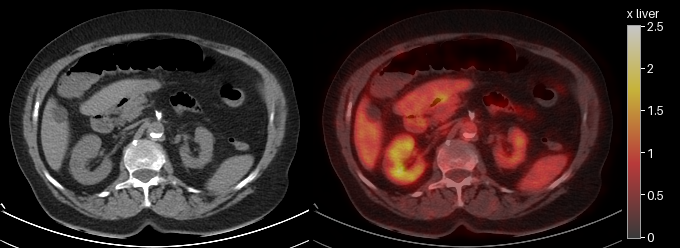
18F-FDG PET/CT, axial view; left: CT; right: fused PET/CT.
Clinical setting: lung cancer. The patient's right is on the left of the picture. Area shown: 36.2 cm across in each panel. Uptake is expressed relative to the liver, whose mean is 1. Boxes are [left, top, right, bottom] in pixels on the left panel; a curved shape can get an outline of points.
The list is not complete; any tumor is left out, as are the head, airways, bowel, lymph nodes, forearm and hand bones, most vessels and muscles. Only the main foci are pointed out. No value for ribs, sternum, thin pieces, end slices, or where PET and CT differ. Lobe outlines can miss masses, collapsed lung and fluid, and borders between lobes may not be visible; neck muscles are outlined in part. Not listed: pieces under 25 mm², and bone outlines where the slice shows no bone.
The slice passes through the abdomen.
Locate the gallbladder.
At [53, 105, 66, 120].
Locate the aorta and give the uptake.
At [146, 121, 163, 137]; mean uptake 0.8 times the liver's.
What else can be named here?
Right deep back muscles: [84, 191, 142, 217]; mean uptake 0.3 times the liver's
Right psoas: [120, 165, 125, 175]
Inferior vena cava: [126, 125, 132, 129]
Spleen: [206, 155, 253, 191]; mean uptake 0.8 times the liver's
Left kidney: [179, 127, 212, 168]; mean uptake 1.0 times the liver's
Liver: [41, 98, 68, 170] and [90, 79, 157, 111]; mean uptake on this slice 1.0 times the whole liver's mean
Left deep back muscles: [151, 186, 202, 218]; mean uptake 0.3 times the liver's
Vertebra: [124, 148, 163, 173] and outline 131,176 144,184 155,177 164,180 162,183 150,184 147,187 149,205 144,204 145,193 141,186 116,188
Left ribs: [236, 172, 256, 188] and [188, 188, 199, 192]
Right kidney: [69, 134, 112, 184]; mean uptake 1.4 times the liver's
Right ribs: [45, 173, 61, 188] and [98, 192, 108, 196]
Pancreas: [115, 96, 145, 124]; mean uptake 0.8 times the liver's
Left psoas: [166, 165, 169, 170]